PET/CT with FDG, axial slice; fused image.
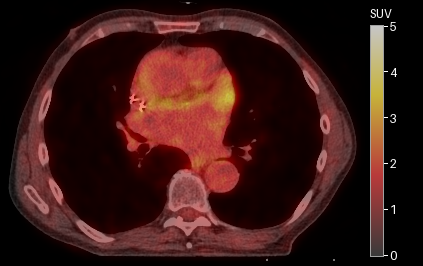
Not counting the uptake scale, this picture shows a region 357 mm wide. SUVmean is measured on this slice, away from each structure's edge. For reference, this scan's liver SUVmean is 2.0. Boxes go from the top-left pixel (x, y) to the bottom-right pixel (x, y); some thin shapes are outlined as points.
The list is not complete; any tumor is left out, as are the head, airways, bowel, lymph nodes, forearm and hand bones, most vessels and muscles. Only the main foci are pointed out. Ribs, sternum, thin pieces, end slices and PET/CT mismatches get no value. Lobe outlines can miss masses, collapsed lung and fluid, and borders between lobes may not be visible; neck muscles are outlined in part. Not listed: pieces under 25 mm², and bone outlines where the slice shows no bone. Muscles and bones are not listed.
Thoracic level.
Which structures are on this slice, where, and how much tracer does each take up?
[{"structure": "lower lobe of the left lung", "location": "(209, 121) to (321, 228)", "uptake": "mean SUV 0.3, well below the liver"}, {"structure": "lower lobe of the right lung", "location": "(51, 143) to (190, 233)", "uptake": "mean SUV 0.3, well below the liver"}, {"structure": "middle lobe of the right lung", "location": "(80, 92) to (128, 143)", "uptake": "mean SUV 0.4, well below the liver"}, {"structure": "upper lobe of the left lung", "location": "(180, 30) to (318, 139)", "uptake": "mean SUV 0.3, well below the liver"}, {"structure": "upper lobe of the right lung", "location": "(45, 32) to (162, 163)", "uptake": "mean SUV 0.3, well below the liver"}, {"structure": "left atrium", "location": "(154, 104) to (219, 148)", "uptake": "mean SUV 1.8, similar to the liver"}, {"structure": "aorta", "location": "(139, 50) to (184, 94) and (205, 161) to (239, 193)", "uptake": "mean SUV 1.8, similar to the liver"}, {"structure": "pulmonary artery", "location": "(186, 50) to (218, 85)", "uptake": "mean SUV 1.8, similar to the liver"}]